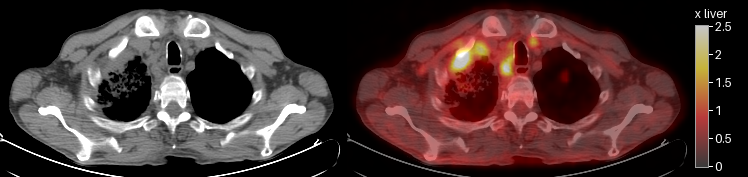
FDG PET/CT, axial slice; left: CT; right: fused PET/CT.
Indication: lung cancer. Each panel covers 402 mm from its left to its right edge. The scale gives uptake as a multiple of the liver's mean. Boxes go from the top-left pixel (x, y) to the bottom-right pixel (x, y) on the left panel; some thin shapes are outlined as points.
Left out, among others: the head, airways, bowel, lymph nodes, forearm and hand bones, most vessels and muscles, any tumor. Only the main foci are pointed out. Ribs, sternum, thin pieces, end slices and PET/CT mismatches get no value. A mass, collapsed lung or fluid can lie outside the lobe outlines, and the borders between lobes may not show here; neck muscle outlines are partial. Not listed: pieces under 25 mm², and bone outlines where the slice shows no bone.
The slice passes through the thoracic inlet.
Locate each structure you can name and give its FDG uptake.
[{"structure": "left upper lobe", "location": "(187, 48) to (251, 122)", "uptake": "mean uptake 0.2 times the liver's"}, {"structure": "left deep back muscles", "location": "(177, 124) to (198, 143)", "uptake": "mean uptake 0.6 times the liver's"}, {"structure": "right deep back muscles", "location": "(143, 124) to (168, 145)", "uptake": "mean uptake 0.5 times the liver's"}, {"structure": "left clavicle", "location": "(183, 16) to (211, 37)", "uptake": "mean uptake 0.5 times the liver's"}, {"structure": "right clavicle", "location": "(132, 17) to (159, 36)", "uptake": "mean uptake 0.6 times the liver's"}, {"structure": "left scapula", "location": "outline (291, 103) (301, 104) (305, 110) (302, 113) (290, 113) (273, 132) (269, 140) (269, 154) (262, 154) (265, 145) (262, 135) (237, 136) (226, 140) (228, 133) (232, 131) (258, 130) (272, 123) (283, 108)"}, {"structure": "right scapula", "location": "outline (49, 105) (56, 106) (66, 124) (90, 141) (113, 137) (121, 152) (104, 146) (103, 143) (94, 143) (88, 157) (80, 159) (77, 156) (80, 143) (76, 136) (56, 116) (40, 113) (41, 106)"}, {"structure": "vertebrae (parts of three levels)", "location": "(161, 75) to (184, 90) and (161, 91) to (185, 107) and outline (160, 112) (172, 119) (188, 115) (188, 118) (181, 120) (172, 132) (166, 123) (158, 117) (157, 115) and (144, 120) to (156, 129) and (190, 121) to (202, 131)"}, {"structure": "right ribs", "location": "(109, 39) to (126, 57) and (88, 70) to (99, 85) and (154, 93) to (158, 101) and (85, 98) to (93, 109) and outline (149, 115) (150, 117) (142, 125) (122, 131) (109, 125) (102, 125) (93, 119) (94, 117) (116, 123) (126, 123)"}, {"structure": "left ribs", "location": "(216, 44) to (232, 58) and (242, 68) to (253, 78) and (252, 91) to (260, 102) and outline (250, 111) (253, 114) (246, 120) (227, 129) (203, 127) (199, 121) (192, 117) (193, 115) (196, 116) (209, 124) (227, 125)"}]
Focal uptake in the chest, right of the midline, next to a right rib, at (103, 42) to (140, 71): peak over 2.5 x liver, where the scale ends. There is a focus of increased uptake in the chest, near the midline (peak over 2.5 x liver, where the scale ends), at (153, 53) to (166, 75). Focal uptake in the chest, left of the midline, next to the left clavicle, at (184, 38) to (189, 44): peak uptake 1.6 times the liver's mean.